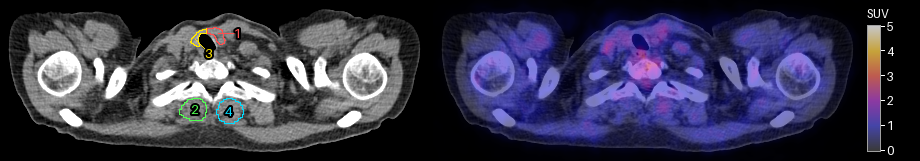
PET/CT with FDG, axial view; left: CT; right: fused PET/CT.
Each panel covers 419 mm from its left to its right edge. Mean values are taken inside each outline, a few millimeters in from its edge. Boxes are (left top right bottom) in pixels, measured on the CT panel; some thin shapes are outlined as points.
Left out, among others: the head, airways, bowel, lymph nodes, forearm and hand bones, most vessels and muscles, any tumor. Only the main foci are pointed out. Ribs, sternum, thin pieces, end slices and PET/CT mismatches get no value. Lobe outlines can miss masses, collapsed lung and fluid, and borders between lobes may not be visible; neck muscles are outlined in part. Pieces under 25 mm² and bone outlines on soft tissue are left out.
Lower neck and top of the chest.
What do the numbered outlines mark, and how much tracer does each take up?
1: left thyroid lobe
2: right deep back muscles, SUVmean about 0.8
3: right thyroid lobe
4: left deep back muscles, SUVmean about 1.3
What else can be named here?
Left clavicle: (287 56 311 88); SUVmean about 0.6
Right clavicle: (104 68 125 98); SUVmean about 0.9
Left humerus: (343 53 386 99); SUVmean about 0.8
Right humerus: (38 51 80 96); SUVmean about 1.0
Left scapula: (313 60 342 91) and (338 111 361 126); SUVmean about 1.1
Right scapula: (60 108 81 125) and (95 59 103 82)
Vertebrae (parts of two levels): (196 59 228 78) and (178 82 208 100) and (218 82 249 100); SUVmean about 2.0
Right ribs: (156 70 174 79) and outline 191,79 190,83 172,100 160,105 153,101
Left ribs: (253 69 268 77) and outline 235,81 252,85 259,90 274,95 274,97 271,100 259,100 251,96